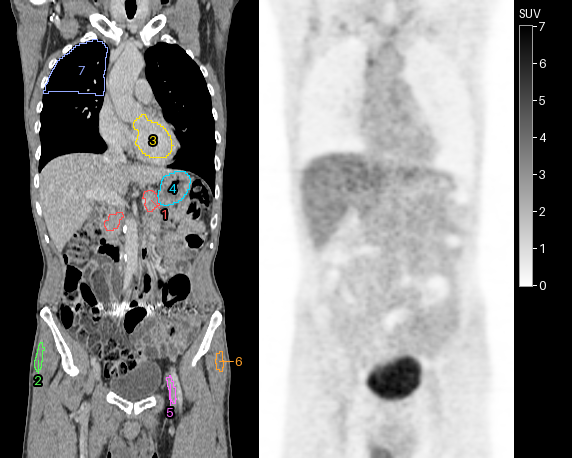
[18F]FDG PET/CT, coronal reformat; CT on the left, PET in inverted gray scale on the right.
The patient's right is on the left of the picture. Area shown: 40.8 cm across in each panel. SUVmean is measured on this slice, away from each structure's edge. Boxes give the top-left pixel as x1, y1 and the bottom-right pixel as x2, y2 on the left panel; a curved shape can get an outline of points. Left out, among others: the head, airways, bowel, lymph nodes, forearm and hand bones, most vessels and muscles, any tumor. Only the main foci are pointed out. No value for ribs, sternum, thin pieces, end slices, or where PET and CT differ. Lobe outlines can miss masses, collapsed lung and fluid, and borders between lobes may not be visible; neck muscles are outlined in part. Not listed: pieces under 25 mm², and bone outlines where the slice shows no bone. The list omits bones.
The plane lies in the middle of the trunk.
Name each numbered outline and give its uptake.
1: pancreas, mean SUV 1.8, below the liver
2: right gluteus medius
3: left ventricle, mean SUV 2.0, below the liver
4: stomach with its contents, mean SUV 1.8, below the liver
5: left external iliac or femoral vein
6: left gluteus medius
7: upper lobe of the right lung, mean SUV 0.5, well below the liver
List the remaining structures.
Bladder: x1=110 y1=362 x2=160 y2=401; SUV up to 7.0 here
Gallbladder: x1=89 y1=212 x2=93 y2=217
Liver: x1=40 y1=154 x2=173 y2=251; mean SUV 2.9
Lower lobe of the left lung: x1=167 y1=141 x2=215 y2=192; mean SUV 0.3, well below the liver
Lower lobe of the right lung: x1=39 y1=130 x2=105 y2=170; mean SUV 0.4, well below the liver
Middle lobe of the right lung: x1=40 y1=92 x2=103 y2=138; mean SUV 0.6, well below the liver
Upper lobe of the left lung: x1=144 y1=43 x2=214 y2=151; mean SUV 0.5, well below the liver
Left lobe of the thyroid: x1=130 y1=0 x2=147 y2=31; mean SUV 1.6, below the liver
Right lobe of the thyroid: x1=113 y1=0 x2=129 y2=27; mean SUV 1.5, below the liver
Heart muscle: outline 148,113 157,114 171,124 179,141 179,149 175,157 167,162 143,160 136,155 133,149 134,143 141,153 149,158 166,158 172,151 172,146 174,145 172,144 171,135 163,125 148,119 146,115; mean SUV 1.5, below the liver
Left atrium: x1=132 y1=130 x2=137 y2=142
Right atrium: x1=98 y1=103 x2=127 y2=149; mean SUV 1.9, below the liver
Aorta: x1=109 y1=49 x2=143 y2=121 and x1=124 y1=216 x2=137 y2=269; mean SUV 2.0, below the liver
Left external iliac or femoral artery: x1=171 y1=368 x2=182 y2=404
Left common iliac artery: x1=134 y1=268 x2=137 y2=275
Right common iliac artery: x1=123 y1=270 x2=132 y2=292
Right external iliac artery: x1=91 y1=357 x2=95 y2=363
Right external iliac or femoral vein: x1=92 y1=362 x2=100 y2=380
IVC: x1=103 y1=146 x2=124 y2=162; mean SUV 2.0, below the liver
Portal or splenic vein: x1=85 y1=190 x2=121 y2=205 and x1=141 y1=199 x2=144 y2=204; mean SUV 2.4, below the liver
Pulmonary artery: x1=133 y1=79 x2=151 y2=102; mean SUV 2.1, below the liver
Left gluteus minimus: x1=207 y1=336 x2=219 y2=367; mean SUV 0.9
Right gluteus minimus: x1=45 y1=325 x2=56 y2=369; mean SUV 0.8
Left iliopsoas muscle: x1=180 y1=327 x2=206 y2=401; mean SUV 0.9
Right iliopsoas muscle: x1=61 y1=328 x2=90 y2=410; mean SUV 0.9